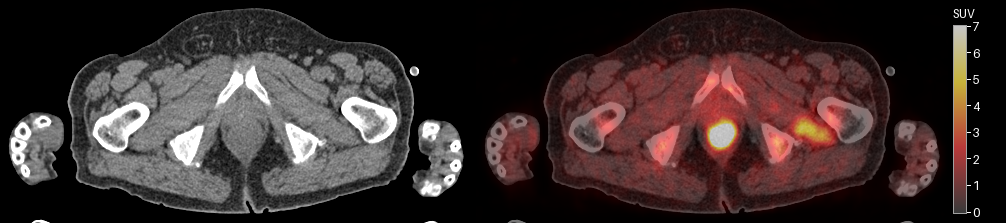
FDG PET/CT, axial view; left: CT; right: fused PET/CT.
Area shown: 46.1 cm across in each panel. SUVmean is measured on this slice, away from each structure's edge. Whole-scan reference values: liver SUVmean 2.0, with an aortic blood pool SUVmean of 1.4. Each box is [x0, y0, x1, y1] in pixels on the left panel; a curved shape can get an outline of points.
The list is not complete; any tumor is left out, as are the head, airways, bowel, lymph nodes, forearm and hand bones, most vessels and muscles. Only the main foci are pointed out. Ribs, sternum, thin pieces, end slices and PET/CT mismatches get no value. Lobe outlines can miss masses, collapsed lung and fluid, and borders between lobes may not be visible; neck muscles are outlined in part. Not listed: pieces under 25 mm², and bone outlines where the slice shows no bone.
Pelvic level.
Anatomy and uptake:
- Left gluteus maximus: [265, 146, 387, 195]; SUVmean about 0.9
- Right gluteus maximus: [93, 154, 227, 199]; SUVmean about 0.8
- Left iliopsoas: [340, 86, 352, 96]
- Right iliopsoas: [128, 82, 150, 101]; SUVmean about 1.1
- Left ischium: [285, 122, 321, 162]; SUVmean about 2.6
- Left pubic bone: [245, 66, 270, 107]; SUVmean about 2.1
- Right ischium: [171, 125, 202, 164]; SUVmean about 2.3
- Right pubic bone: outline 234,71 241,74 242,82 230,94 229,98 216,107 217,99 230,81
- Left femur: [341, 97, 396, 143]; SUVmean about 1.0
- Right femur: [93, 102, 149, 152]; SUVmean about 0.9
There is increased uptake outside the named organs at [320, 121, 348, 139] (peak SUV 5.4 in this picture). Uptake is also increased at [232, 120, 259, 149] (peak over SUV 7, where the scale ends).